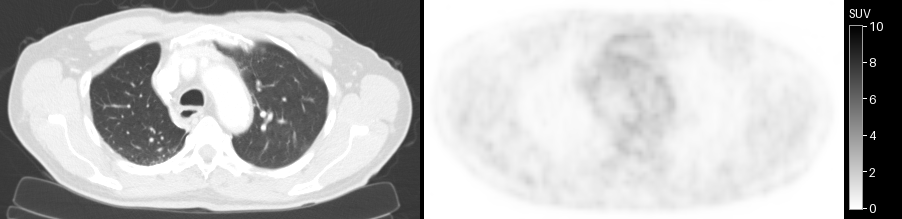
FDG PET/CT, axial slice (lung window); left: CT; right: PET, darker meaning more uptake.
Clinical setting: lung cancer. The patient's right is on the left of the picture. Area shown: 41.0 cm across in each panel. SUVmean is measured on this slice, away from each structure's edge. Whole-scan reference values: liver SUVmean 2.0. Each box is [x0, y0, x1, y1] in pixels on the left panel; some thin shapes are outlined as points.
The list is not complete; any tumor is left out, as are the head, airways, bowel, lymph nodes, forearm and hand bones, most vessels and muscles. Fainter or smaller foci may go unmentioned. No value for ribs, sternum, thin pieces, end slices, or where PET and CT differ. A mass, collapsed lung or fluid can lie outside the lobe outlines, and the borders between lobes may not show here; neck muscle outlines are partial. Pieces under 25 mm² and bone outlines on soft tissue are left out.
The slice passes through the chest.
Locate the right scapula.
Outline 58,114 62,115 65,120 67,136 72,148 80,156 88,160 103,176 116,180 120,188 91,180 94,174 91,165 71,150 64,128 60,124 50,121 50,115.
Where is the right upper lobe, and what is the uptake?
At [90, 42, 186, 166]; SUVmean 0.3, well below the liver.
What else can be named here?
Left scapula: outline 355,125 364,126 367,131 355,135 347,153 319,176 320,187 291,194 289,192 295,185 312,180 346,150 351,128
Right ribs: [119, 40, 144, 55] and [80, 73, 90, 95] and [85, 117, 99, 146] and outline 188,137 192,141 192,148 167,172 130,172 120,166 120,162 139,167 162,164 185,147
Left deep back muscles: [211, 168, 241, 189]; SUVmean 1.0
Vertebrae (parts of two levels): [191, 117, 223, 144] and outline 200,143 196,152 201,157 201,163 193,163 178,172 174,172 174,165 185,157 190,157 194,152 194,148 and outline 216,143 219,143 221,153 232,160 239,168 239,175 234,175 226,167 213,163 217,153 214,147 and [199, 164, 213, 176]; SUVmean 1.9
Left upper lobe: [217, 42, 327, 169]; SUVmean 0.4, well below the liver
Sternum: [181, 24, 237, 44]
Right deep back muscles: [170, 167, 201, 187]; SUVmean 0.9
Aorta: [202, 65, 249, 127]; SUVmean 1.6, below the liver
Left ribs: [270, 37, 295, 53] and [324, 73, 335, 95] and [325, 111, 335, 135] and [223, 136, 249, 172] and outline 307,154 312,154 312,156 307,160 307,163 295,172 284,176 268,175 271,171 281,170 295,164 297,160